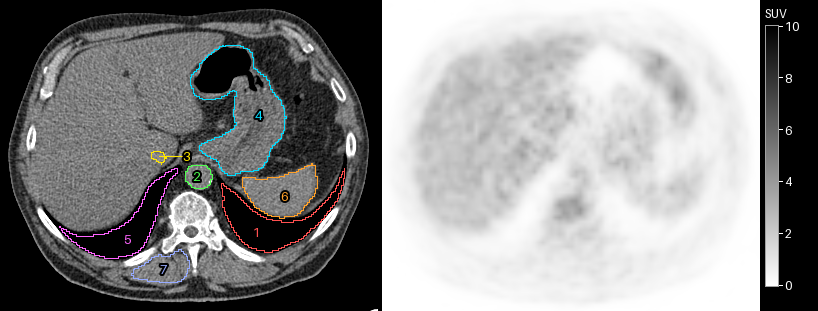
FDG PET/CT, axial slice; CT on the left, PET in inverted gray scale on the right.
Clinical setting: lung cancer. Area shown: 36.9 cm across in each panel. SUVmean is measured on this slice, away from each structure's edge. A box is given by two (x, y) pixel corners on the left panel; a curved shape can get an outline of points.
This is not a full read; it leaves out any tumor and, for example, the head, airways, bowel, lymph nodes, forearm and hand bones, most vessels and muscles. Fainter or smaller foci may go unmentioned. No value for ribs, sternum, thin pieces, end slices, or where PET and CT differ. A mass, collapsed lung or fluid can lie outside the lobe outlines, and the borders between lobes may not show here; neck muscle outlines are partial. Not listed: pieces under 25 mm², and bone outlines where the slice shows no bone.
Lower chest and upper abdomen.
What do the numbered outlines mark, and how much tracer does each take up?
1: left lower lobe, SUVmean 0.3
2: aorta, SUVmean 1.9
3: inferior vena cava
4: stomach, SUVmean 1.1
5: right lower lobe, SUVmean 0.3
6: spleen, SUVmean 1.6
7: right deep back muscles, SUVmean 0.7
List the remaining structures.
Liver: (33, 32)-(224, 232); SUVmean 2.3
Portal and splenic vein: (122, 79)-(140, 116)
Left deep back muscles: (199, 249)-(255, 282); SUVmean 0.8
Vertebrae (parts of two levels): (162, 191)-(221, 252) and (190, 246)-(198, 272); SUVmean 2.6
Right ribs: (27, 125)-(35, 148) and (37, 208)-(63, 239) and (124, 249)-(152, 265)
Left ribs: (331, 79)-(344, 99) and (347, 131)-(355, 155) and (311, 208)-(338, 238) and outline (212, 220) (216, 222) (227, 240) (248, 253) (261, 257) (264, 259) (263, 261) (250, 261) (234, 252) (210, 228)